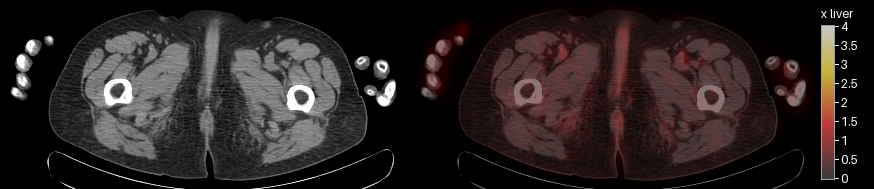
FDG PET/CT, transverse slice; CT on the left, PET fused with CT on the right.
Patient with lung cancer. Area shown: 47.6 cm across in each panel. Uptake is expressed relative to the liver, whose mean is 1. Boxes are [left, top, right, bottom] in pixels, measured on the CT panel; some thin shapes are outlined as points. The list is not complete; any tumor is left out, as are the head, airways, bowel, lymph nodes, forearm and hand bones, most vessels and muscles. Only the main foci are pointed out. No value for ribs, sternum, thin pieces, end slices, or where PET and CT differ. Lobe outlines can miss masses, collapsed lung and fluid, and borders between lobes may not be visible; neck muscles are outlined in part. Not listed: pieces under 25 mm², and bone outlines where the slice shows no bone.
Level of the upper thighs, below the pelvic bones.
| Structure | Location | Uptake |
|---|---|---|
| left gluteus maximus | [265, 120, 323, 161] | mean uptake 0.2 times the liver's |
| right gluteus maximus | [94, 114, 153, 156] | mean uptake 0.3 times the liver's |
| left femur | [287, 84, 314, 111] | mean uptake 0.3 times the liver's |
| right femur | [104, 78, 133, 104] | mean uptake 0.4 times the liver's |